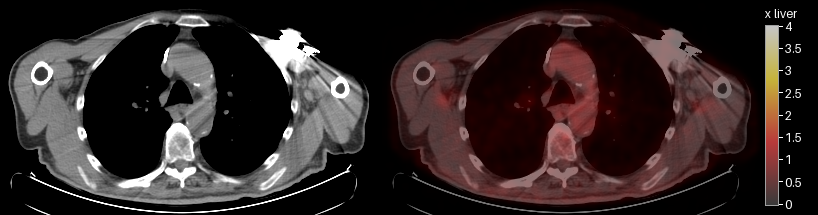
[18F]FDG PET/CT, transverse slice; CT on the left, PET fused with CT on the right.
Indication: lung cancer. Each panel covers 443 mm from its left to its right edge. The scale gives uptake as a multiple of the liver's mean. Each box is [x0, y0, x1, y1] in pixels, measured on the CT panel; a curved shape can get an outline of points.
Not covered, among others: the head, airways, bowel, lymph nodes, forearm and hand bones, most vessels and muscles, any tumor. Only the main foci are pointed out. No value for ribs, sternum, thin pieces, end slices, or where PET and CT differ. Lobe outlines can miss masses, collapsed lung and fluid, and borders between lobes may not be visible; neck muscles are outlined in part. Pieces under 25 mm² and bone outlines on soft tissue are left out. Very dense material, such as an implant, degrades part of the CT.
The slice passes through the chest.
Left lower lobe [201, 127, 278, 174]: mean uptake 0.2 times the liver's. Right lower lobe outline 170,120 162,136 157,162 146,173 122,176 102,164 141,148: mean uptake 0.2 times the liver's. The left upper lobe is at [193, 28, 290, 139], mean uptake 0.2 times the liver's. The right upper lobe is at [83, 25, 177, 162], mean uptake 0.3 times the liver's. The aorta is at [175, 49, 212, 84] and [187, 108, 212, 135], mean uptake 0.8 times the liver's. Left deep back muscles: [187, 175, 211, 189]. Right deep back muscles [153, 176, 177, 190]: mean uptake 0.4 times the liver's. Left humerus, [331, 77, 348, 97], mean uptake 0.1 times the liver's. Right humerus, [31, 61, 52, 84], mean uptake 0.3 times the liver's. Left scapula at [260, 167, 285, 188]. Right scapula at [78, 167, 95, 186]. Sternum at [178, 15, 207, 26]. Vertebrae (parts of two levels) [166, 129, 193, 162] and [184, 168, 192, 172] and [165, 169, 194, 186] and [167, 169, 177, 172]: mean uptake 0.7 times the liver's. Right ribs: [132, 21, 150, 31] and [92, 55, 104, 69] and [77, 96, 83, 110] and [78, 128, 86, 140] and [88, 155, 100, 171] and outline 163,160 166,162 164,170 149,185 120,185 122,182 139,179 153,172. Left ribs at [241, 25, 260, 42] and [282, 70, 291, 84] and [291, 101, 296, 113] and [283, 127, 292, 139] and [264, 154, 277, 168] and [198, 164, 207, 171] and [213, 173, 236, 183].